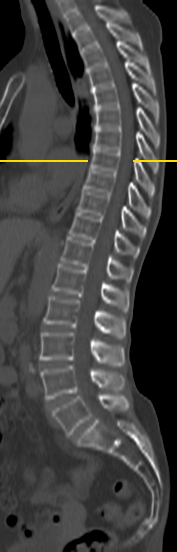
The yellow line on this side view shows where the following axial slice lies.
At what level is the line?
Level: T8.
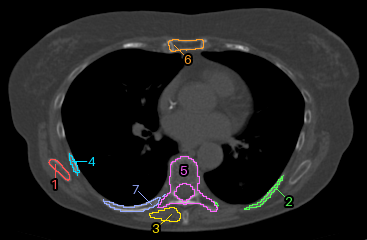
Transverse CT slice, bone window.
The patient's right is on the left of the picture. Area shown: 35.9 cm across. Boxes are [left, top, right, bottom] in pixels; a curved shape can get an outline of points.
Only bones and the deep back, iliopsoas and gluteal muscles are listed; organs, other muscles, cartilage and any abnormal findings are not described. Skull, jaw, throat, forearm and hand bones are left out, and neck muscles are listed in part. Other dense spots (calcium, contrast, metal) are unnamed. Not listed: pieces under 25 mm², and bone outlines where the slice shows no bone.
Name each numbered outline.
1: right scapula
2: left rib 8
3: right paraspinal muscles
4: right rib 7
5: T8
6: sternum
7: right rib 8
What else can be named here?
Part of T7: [181, 210, 188, 223]
Left rib 4: [277, 64, 293, 78]
Left rib 5: [301, 90, 310, 103]
Left rib 6: [304, 110, 310, 123]
Left rib 7: [295, 133, 303, 150]
Right rib 4: [67, 64, 85, 80]
Right rib 5: [53, 95, 63, 107]
Right rib 6: [57, 122, 63, 138]
Left scapula: [291, 161, 310, 183]
Left paraspinal muscles: [190, 208, 223, 221]